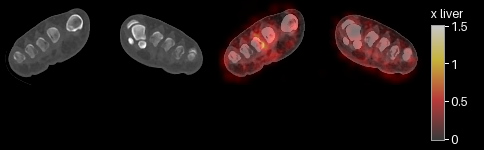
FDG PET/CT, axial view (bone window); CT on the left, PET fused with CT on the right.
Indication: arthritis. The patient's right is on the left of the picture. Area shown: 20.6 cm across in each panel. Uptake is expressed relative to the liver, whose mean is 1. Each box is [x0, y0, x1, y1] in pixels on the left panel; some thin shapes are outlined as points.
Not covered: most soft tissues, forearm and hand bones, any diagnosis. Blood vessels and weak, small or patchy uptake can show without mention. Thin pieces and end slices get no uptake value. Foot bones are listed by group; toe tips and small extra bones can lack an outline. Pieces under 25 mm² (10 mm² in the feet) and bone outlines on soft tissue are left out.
The slice passes through the ankles or feet.
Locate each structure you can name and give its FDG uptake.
Left metatarsal and toe bones [127, 20, 184, 56] and [188, 48, 197, 59]: mean uptake 0.1 times the liver's. The right metatarsal and toe bones are at outline 50,26 57,26 60,30 57,41 50,41 46,49 38,49 34,56 26,55 21,61 13,58 16,51 25,50 29,43 34,43 39,36 43,36 and [65, 14, 83, 32], mean uptake 0.3 times the liver's.